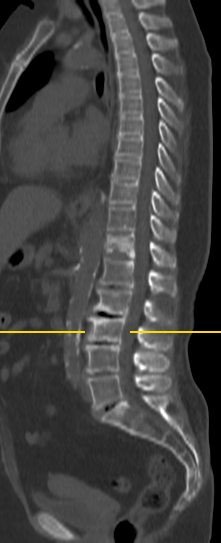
Sagittal CT along the spine; the yellow line, broken over the vertebra, marks the level of the next picture.
The slice is at L3.
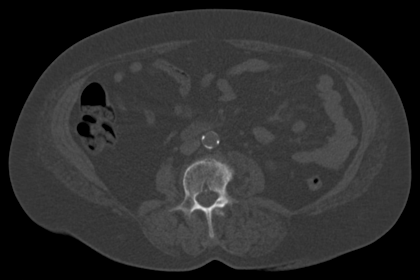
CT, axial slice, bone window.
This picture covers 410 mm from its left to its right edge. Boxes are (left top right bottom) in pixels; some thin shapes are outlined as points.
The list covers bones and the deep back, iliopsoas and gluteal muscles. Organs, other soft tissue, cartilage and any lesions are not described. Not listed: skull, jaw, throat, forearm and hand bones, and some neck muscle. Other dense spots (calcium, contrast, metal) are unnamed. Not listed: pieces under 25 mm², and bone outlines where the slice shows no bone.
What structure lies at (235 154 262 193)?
Left psoas muscle.
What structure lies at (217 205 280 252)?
Left paraspinal muscles.
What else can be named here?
Right paraspinal muscles: (146 214 207 252)
Right psoas muscle: (157 164 177 199)
L3: (172 159 234 237)